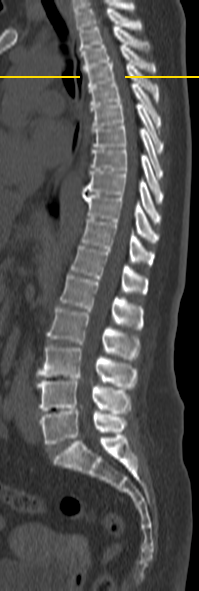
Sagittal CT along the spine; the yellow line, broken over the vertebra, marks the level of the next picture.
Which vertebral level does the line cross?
The slice is at T4.
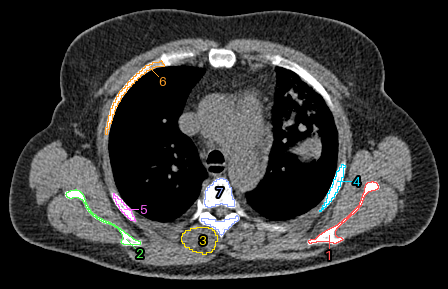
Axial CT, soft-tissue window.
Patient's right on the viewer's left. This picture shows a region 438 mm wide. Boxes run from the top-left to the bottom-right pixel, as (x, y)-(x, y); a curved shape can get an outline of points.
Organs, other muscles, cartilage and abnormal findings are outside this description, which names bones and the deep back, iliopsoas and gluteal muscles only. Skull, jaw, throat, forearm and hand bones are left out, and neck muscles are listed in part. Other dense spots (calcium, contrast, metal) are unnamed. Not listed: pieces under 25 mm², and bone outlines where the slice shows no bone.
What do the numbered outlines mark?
1: left scapula
2: right scapula
3: right paraspinal muscles
4: left rib 4
5: right rib 4
6: right rib 3
7: T4
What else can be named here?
Part of T5: (201, 213)-(214, 218) and (225, 213)-(235, 218)
Left rib 3: outline (285, 62) (297, 65) (307, 75) (311, 76) (325, 90) (331, 104) (305, 78) (286, 67)
Right rib 5: (196, 204)-(203, 215)
Sternum: (209, 49)-(234, 67)
Left paraspinal muscles: (227, 225)-(261, 251)